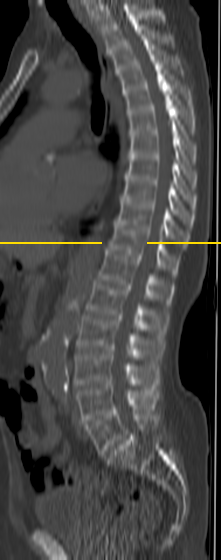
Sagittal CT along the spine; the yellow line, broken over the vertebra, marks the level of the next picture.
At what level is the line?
Level: T11.
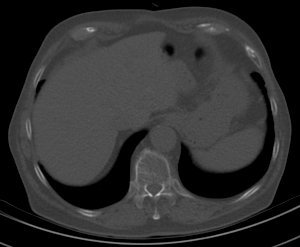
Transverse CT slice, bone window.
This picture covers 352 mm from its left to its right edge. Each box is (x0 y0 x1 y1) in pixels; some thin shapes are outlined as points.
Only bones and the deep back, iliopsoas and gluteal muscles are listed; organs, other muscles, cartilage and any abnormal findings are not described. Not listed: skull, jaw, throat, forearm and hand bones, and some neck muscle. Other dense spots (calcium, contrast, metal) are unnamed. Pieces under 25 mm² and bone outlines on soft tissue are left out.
[{"structure": "part of T10", "location": "(153 210 159 219)"}, {"structure": "T11", "location": "(134 151 175 207)"}, {"structure": "left rib 7", "location": "(247 47 261 67)"}, {"structure": "left rib 8", "location": "(270 98 276 114)"}, {"structure": "left rib 9", "location": "(273 141 278 159)"}, {"structure": "left rib 10", "location": "(234 185 259 202)"}, {"structure": "left rib 11", "location": "(172 182 192 197)"}, {"structure": "right rib 7", "location": "(33 67 43 86)"}, {"structure": "right rib 8", "location": "(26 119 30 138)"}, {"structure": "right rib 9", "location": "(34 164 46 186)"}, {"structure": "right rib 10", "location": "(78 209 99 216)"}, {"structure": "right rib 11", "location": "(129 184 135 195)"}, {"structure": "left paraspinal muscles", "location": "(161 200 209 221)"}, {"structure": "right paraspinal muscles", "location": "(106 204 151 225)"}]